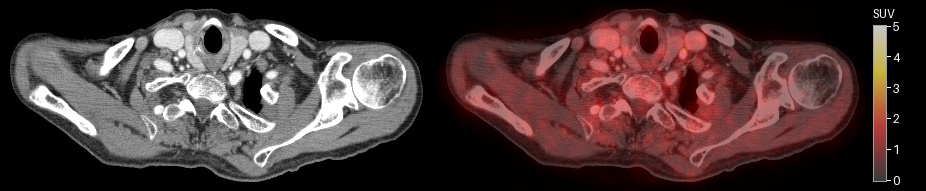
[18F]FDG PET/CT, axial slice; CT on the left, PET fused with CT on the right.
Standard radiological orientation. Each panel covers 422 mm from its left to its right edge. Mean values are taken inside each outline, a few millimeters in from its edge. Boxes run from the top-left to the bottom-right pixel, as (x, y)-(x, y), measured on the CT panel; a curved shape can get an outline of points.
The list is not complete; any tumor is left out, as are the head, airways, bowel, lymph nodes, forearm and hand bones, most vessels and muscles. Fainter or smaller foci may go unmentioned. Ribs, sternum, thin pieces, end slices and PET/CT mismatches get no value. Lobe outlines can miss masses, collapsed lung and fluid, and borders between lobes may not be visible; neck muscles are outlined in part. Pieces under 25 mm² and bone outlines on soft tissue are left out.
Lower neck and top of the chest.
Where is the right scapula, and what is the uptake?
Outline (47, 51) (52, 51) (59, 62) (46, 79) (45, 86) (89, 122) (95, 134) (85, 132) (64, 115) (33, 99) (31, 94) (40, 82) (37, 63) and (139, 116)-(156, 136); SUVmean about 1.0.
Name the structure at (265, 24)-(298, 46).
Left clavicle, SUVmean about 0.5.
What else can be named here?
Left thyroid lobe: (228, 35)-(246, 62); SUVmean about 1.2
Right clavicle: (96, 38)-(133, 75); SUVmean about 0.6
Left deep back muscles: (204, 124)-(234, 150); SUVmean about 1.0
Left ribs: (260, 86)-(276, 103) and outline (230, 103) (234, 103) (272, 126) (264, 131) (247, 127)
Left scapula: outline (339, 52) (350, 55) (341, 72) (351, 82) (358, 107) (346, 107) (338, 123) (311, 131) (276, 148) (264, 164) (260, 164) (256, 159) (260, 150) (290, 139) (315, 117) (321, 105) (320, 76); SUVmean about 0.9
Right deep back muscles: (168, 117)-(194, 143); SUVmean about 1.0
Right thyroid lobe: (185, 36)-(202, 68)
Left humerus: (351, 54)-(405, 108); SUVmean about 0.4
Vertebrae (parts of two levels): (186, 74)-(227, 99) and (163, 99)-(194, 121) and (211, 102)-(237, 127); SUVmean about 1.4
Left upper lobe: (243, 71)-(260, 112)
Right ribs: (146, 72)-(189, 90) and (156, 106)-(161, 112)